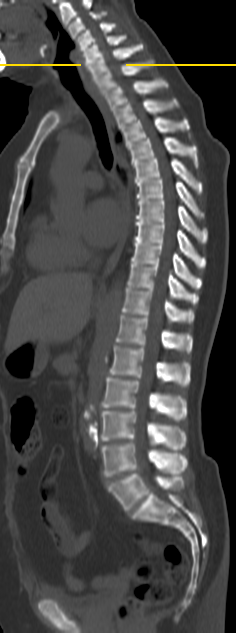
Sagittal CT along the spine; the yellow line, broken over the vertebra, marks the level of the next picture.
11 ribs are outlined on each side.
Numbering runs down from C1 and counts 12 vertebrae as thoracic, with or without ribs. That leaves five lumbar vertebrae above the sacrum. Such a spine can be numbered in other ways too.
Level: C6.
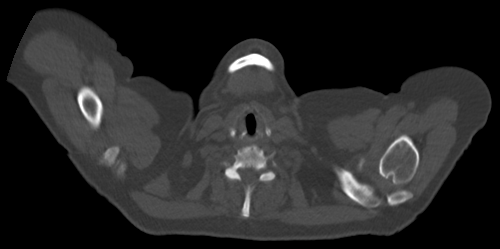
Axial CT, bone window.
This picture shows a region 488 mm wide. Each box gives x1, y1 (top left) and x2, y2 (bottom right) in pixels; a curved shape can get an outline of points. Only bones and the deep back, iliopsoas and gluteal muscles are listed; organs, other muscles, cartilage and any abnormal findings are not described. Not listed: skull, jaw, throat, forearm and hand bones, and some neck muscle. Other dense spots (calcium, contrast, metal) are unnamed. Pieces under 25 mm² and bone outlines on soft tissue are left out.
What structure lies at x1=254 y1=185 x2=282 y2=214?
Left deep back muscles (part).
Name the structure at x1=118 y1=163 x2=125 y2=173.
Right clavicle.
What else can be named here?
Left clavicle: x1=336 y1=170 x2=380 y2=206
Part of C7: x1=241 y1=186 x2=253 y2=216 and x1=260 y1=172 x2=274 y2=178
Right scapula: x1=100 y1=147 x2=118 y2=165
Right deep back muscles (part): x1=211 y1=180 x2=240 y2=208
Left scapula: x1=380 y1=181 x2=411 y2=206 and x1=357 y1=159 x2=363 y2=170
C6 vertebra: x1=223 y1=146 x2=274 y2=179 and x1=260 y1=177 x2=271 y2=181
Left humerus: x1=378 y1=134 x2=419 y2=186
Right humerus: x1=77 y1=86 x2=103 y2=130